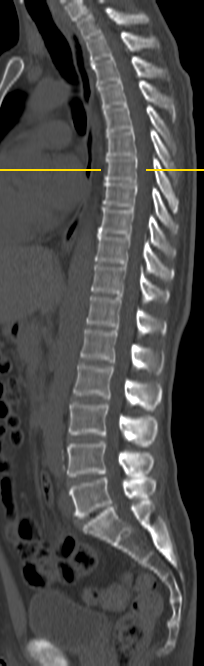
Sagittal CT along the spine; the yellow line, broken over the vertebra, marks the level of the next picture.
The slice is at T7.
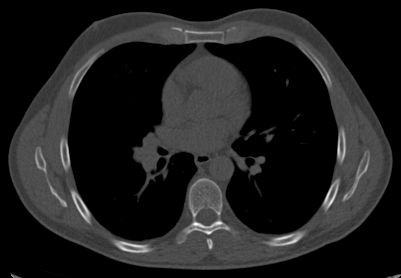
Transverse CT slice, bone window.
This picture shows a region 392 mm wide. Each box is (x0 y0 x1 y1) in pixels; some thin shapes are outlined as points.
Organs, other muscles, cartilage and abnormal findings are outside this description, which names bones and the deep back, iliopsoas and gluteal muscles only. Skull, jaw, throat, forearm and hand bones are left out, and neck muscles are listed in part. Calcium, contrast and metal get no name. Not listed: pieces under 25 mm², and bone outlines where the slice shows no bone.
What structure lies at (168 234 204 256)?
Right deep back muscles.
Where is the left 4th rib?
At (299 45 330 88).
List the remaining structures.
Left deep back muscles: (214 234 250 256)
Right scapula: outline 37,147 40,148 45,161 48,180 66,206 63,206 51,192 45,173 36,165 35,151
Left 5th rib: (338 128 344 164)
Sternum: (182 30 224 42)
Right 6th rib: (71 191 90 224)
Right 5th rib: (61 138 69 171)
Right 7th rib: (114 240 153 251)
Part of T6: (207 239 212 248)
Right 4th rib: (68 55 95 97)
Left 7th rib: (262 232 303 245)
Left scapula: outline 365,151 369,152 367,168 359,178 353,193 343,200 354,182
Left 6th rib: (322 180 338 211)
T7 vertebra: outline 199,178 207,178 218,186 221,210 218,214 212,208 204,207 193,219 204,226 220,219 238,231 237,238 230,231 218,228 210,233 190,231 183,242 176,239 179,232 193,222 188,194 191,185